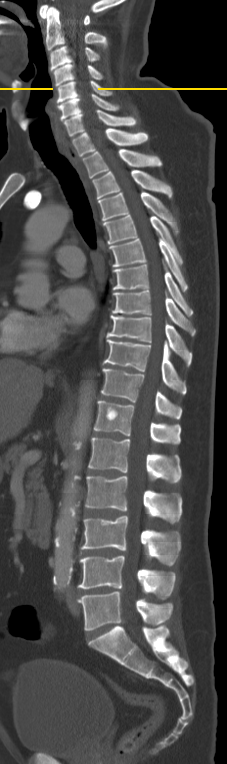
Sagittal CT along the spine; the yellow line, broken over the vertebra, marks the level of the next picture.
The line crosses the C5 vertebral body.
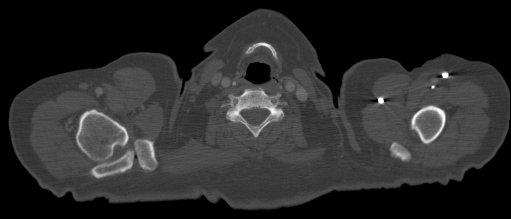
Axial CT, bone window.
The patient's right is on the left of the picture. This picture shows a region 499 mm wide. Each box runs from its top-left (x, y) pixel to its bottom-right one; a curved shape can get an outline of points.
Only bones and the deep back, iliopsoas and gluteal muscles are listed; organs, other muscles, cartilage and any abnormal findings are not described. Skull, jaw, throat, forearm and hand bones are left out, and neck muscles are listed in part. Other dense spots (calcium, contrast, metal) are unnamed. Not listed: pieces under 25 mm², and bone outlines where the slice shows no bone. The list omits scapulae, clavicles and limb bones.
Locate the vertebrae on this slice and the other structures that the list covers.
C5 vertebra: (222, 90) to (286, 138)